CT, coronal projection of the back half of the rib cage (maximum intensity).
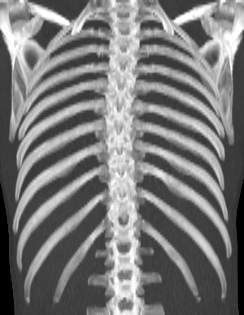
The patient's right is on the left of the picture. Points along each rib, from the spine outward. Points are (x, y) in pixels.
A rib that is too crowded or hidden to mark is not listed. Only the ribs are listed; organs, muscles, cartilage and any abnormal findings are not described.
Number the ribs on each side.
Right rib 1: (93, 7)
Left rib 1: (152, 6)
Right rib 2: (94, 17) (54, 38)
Left rib 2: (152, 16) (174, 26) (195, 45)
Right rib 3: (95, 33) (55, 48)
Left rib 3: (154, 31) (175, 39)
Right rib 4: (95, 48) (74, 54) (52, 62)
Left rib 4: (154, 49) (174, 54) (193, 66)
Right rib 5: (94, 67) (72, 73) (50, 82)
Left rib 5: (152, 68) (172, 73) (192, 81)
Right rib 6: (92, 85) (70, 92) (48, 101)
Left rib 6: (149, 86) (170, 91) (190, 100)
Right rib 7: (90, 104) (68, 112) (47, 123)
Left rib 7: (148, 106) (168, 113) (189, 122)
Right rib 8: (89, 127) (68, 136) (48, 146)
Left rib 8: (147, 126) (168, 135) (190, 144)
Right rib 9: (90, 150) (70, 163) (50, 174)
Left rib 9: (148, 147) (170, 157) (192, 169)
Right rib 10: (92, 173) (72, 188) (52, 203)
Left rib 10: (150, 169) (172, 184) (193, 196)
Right rib 11: (93, 202) (73, 221) (52, 240)
Left rib 11: (151, 197) (173, 214) (194, 232)
Right rib 12: (94, 234) (73, 261) (55, 296)
Left rib 12: (152, 231) (173, 253) (195, 289)